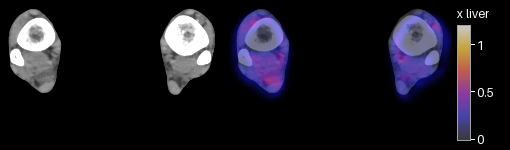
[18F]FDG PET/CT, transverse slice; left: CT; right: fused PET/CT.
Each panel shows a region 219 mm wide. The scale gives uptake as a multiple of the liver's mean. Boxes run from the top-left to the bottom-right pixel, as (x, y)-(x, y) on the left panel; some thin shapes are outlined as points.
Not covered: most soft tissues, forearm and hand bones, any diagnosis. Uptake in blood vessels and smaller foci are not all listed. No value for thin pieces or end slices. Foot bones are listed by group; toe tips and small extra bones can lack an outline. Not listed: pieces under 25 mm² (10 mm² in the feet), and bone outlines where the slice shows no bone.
Lower legs.
The left fibula is at (197, 50)-(210, 64). The right fibula is at (10, 49)-(23, 65). Left tibia (165, 15)-(208, 55): mean uptake 0.1 times the liver's. Right tibia (17, 18)-(54, 51): mean uptake 0.1 times the liver's.